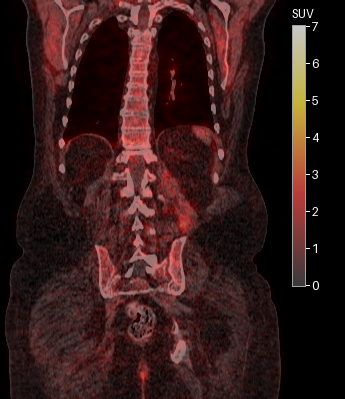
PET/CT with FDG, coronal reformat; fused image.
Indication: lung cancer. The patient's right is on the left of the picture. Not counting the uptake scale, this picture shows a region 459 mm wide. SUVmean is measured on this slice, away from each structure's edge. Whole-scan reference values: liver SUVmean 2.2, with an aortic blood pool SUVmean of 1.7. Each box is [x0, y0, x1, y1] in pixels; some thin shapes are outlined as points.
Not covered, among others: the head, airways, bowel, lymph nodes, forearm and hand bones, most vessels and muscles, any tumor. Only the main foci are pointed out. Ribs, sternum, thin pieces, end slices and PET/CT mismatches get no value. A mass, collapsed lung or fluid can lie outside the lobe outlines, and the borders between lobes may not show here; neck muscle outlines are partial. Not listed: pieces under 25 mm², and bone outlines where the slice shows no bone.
The plane lies in the back part of the trunk.
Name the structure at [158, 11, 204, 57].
Left upper lobe, SUVmean 0.4, well below the liver.
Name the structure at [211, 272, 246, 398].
Left gluteus maximus, SUVmean 0.5.
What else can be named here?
Left lower lobe: [155, 36, 213, 136]; SUVmean 0.5, well below the liver
Left hip bone: [171, 322, 185, 362]; SUVmean 0.9
Right gluteus medius: [81, 249, 97, 278]; SUVmean 0.7
Right ilium: [94, 244, 113, 297]; SUVmean 1.6
Sacrum: [110, 273, 151, 297] and [146, 259, 170, 293] and [124, 268, 131, 276]; SUVmean 1.3
Left ilium: [169, 236, 185, 295]; SUVmean 1.6
Left scapula: outline 211,0 220,0 221,2 226,0 229,6 226,19 227,44 225,59 227,72 223,89 221,82 224,80 226,72 224,61 226,44 225,19 222,11; SUVmean 1.1
Right upper lobe: [82, 19, 126, 59]; SUVmean 0.5, well below the liver
Right ribs: [117, 15, 126, 21] and [89, 19, 99, 29] and [128, 26, 132, 36] and [79, 34, 87, 42] and [75, 51, 80, 59] and [70, 66, 75, 76] and [68, 81, 73, 91] and [66, 97, 70, 108] and [63, 116, 66, 125] and [59, 139, 64, 147] and [116, 154, 121, 162] and [59, 163, 64, 171]
Right scapula: outline 53,0 60,0 61,5 68,11 72,7 83,6 82,8 72,10 67,17 67,31 65,32 63,47 66,60 65,66 62,59 62,37 66,27 66,19 62,9
Right lower lobe: [63, 54, 126, 145]; SUVmean 0.4, well below the liver
Right gluteus maximus: [32, 268, 95, 398]; SUVmean 0.5
Vertebrae (parts of 17 levels): [138, 0, 142, 1] and [148, 0, 166, 12] and [119, 2, 139, 14] and [145, 13, 154, 31] and [130, 15, 137, 23] and [132, 30, 151, 48] and [130, 47, 150, 61] and [129, 60, 147, 74] and [128, 73, 146, 85] and [124, 84, 146, 98] and [121, 97, 148, 113] and [121, 112, 149, 128] and [122, 131, 150, 147] and [122, 150, 151, 162] and [112, 169, 132, 196] and [143, 169, 154, 184] and [145, 185, 151, 196] and [120, 187, 125, 196] and [157, 195, 164, 199] and [126, 197, 148, 216] and [150, 208, 154, 214] and [132, 217, 142, 229] and [150, 229, 154, 233] and [133, 234, 142, 246] and outline 138,247 140,252 144,255 154,255 151,259 151,263 148,263 147,260 143,258 135,258 131,261 128,261; SUVmean 1.9
Right deep back muscles: [94, 193, 130, 261] and [124, 0, 132, 1]; SUVmean 0.8
Left gluteus medius: [183, 242, 208, 289]; SUVmean 0.6
Left ribs: outline 167,0 172,0 177,4 184,4 185,6 190,7 192,14 188,10 180,8 179,6 166,5 and [155, 13, 160, 21] and [199, 22, 204, 31] and [152, 28, 155, 36] and [204, 37, 209, 46] and [207, 54, 210, 63] and [208, 71, 212, 80] and [209, 86, 213, 96] and [211, 105, 215, 113] and [214, 124, 218, 130] and [218, 150, 223, 158] and [152, 155, 156, 160] and [214, 174, 217, 183]
Left deep back muscles: [148, 204, 175, 243]; SUVmean 1.0
Spleen: [192, 126, 210, 143]